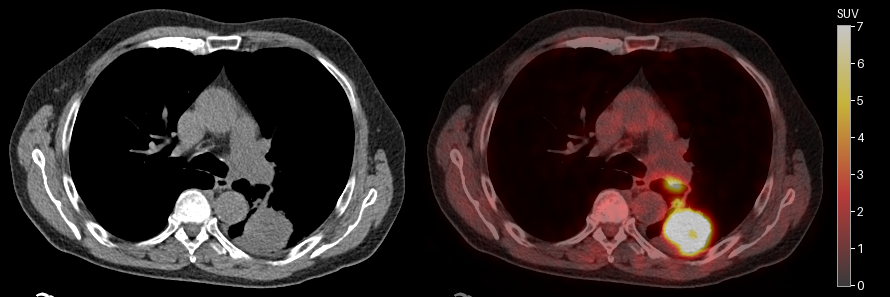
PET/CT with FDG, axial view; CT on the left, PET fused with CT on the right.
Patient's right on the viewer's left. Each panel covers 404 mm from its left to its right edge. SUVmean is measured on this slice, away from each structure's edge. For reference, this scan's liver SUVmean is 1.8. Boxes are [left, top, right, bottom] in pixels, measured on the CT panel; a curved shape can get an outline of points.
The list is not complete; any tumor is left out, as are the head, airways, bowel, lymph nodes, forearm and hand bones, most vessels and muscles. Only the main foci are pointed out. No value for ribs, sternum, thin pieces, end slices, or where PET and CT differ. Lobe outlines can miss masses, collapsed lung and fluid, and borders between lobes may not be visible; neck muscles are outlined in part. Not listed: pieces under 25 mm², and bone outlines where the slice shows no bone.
The slice passes through the chest.
Left lower lobe, [269, 189, 338, 244] and [229, 221, 242, 237] and [233, 180, 251, 200], SUVmean 0.4, well below the liver. The right lower lobe is at [90, 172, 212, 239], SUVmean 0.3, well below the liver. The left upper lobe is at [225, 49, 352, 196], SUVmean 0.3, well below the liver. Right upper lobe [70, 49, 224, 208]: SUVmean 0.3, well below the liver. The aorta is at [198, 87, 235, 133] and [215, 190, 247, 223], SUVmean 1.2, below the liver. Pulmonary artery, [232, 117, 272, 182], SUVmean 1.1, below the liver. Left deep back muscles [198, 246, 232, 268]: SUVmean 0.9. Right deep back muscles, [153, 241, 186, 263], SUVmean 1.3. Left scapula at outline 372,189 375,190 376,197 363,209 356,225 335,244 311,256 322,245 340,238 357,220 362,203. The right scapula is at outline 35,149 38,149 44,157 44,173 49,191 59,201 66,218 76,227 79,238 63,218 45,188 42,171 32,157. Sternum at [206, 35, 240, 51]. Vertebrae (parts of two levels): [173, 190, 209, 223] and [176, 229, 186, 237] and [198, 229, 207, 239] and [175, 235, 203, 253] and [213, 243, 224, 253]. Right ribs: [62, 103, 78, 151] and [64, 177, 78, 211] and [141, 217, 176, 246] and [88, 223, 115, 246]. The left ribs are at outline 319,58 334,67 351,87 355,111 339,81 and [336, 178, 354, 216] and outline 213,220 215,220 220,233 246,255 245,259 232,256 212,235 209,226 and outline 313,237 320,237 309,250 300,256 289,262 272,263 284,260 292,249.
An area of increased uptake lies in the chest, left of the midline, next to the left lower lobe and the pulmonary artery, covering [235, 176, 296, 257]; peak above SUV 7, the top of the scale.